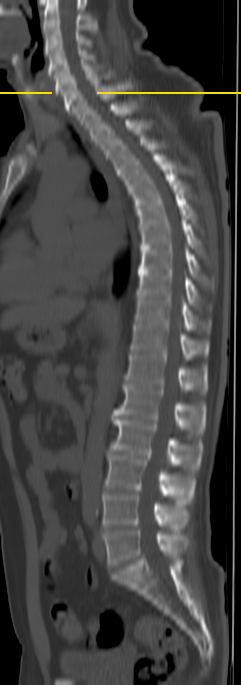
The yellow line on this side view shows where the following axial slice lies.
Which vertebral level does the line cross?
The line crosses the C6 vertebral body.
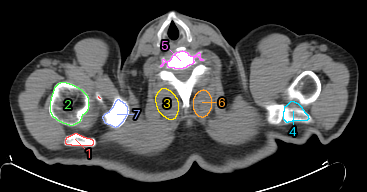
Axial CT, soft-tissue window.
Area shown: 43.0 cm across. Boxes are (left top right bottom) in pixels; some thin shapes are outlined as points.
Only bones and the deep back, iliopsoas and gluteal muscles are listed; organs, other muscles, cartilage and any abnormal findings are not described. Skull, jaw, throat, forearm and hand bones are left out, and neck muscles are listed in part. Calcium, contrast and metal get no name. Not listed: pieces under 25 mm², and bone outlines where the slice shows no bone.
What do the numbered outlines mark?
1: right scapula
2: right humerus
3: right deep back muscles (part)
4: left scapula
5: C6 vertebra
6: left deep back muscles (part)
7: right clavicle
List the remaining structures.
Part of C7: outline 198,66 207,70 196,76 188,97 188,106 184,106 175,86 170,80 161,78 159,73 165,71 178,81 186,82
Left clavicle: (267 105 283 122)
Left humerus: (288 71 320 105)